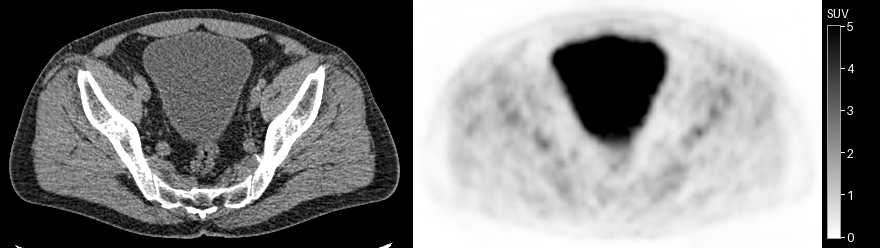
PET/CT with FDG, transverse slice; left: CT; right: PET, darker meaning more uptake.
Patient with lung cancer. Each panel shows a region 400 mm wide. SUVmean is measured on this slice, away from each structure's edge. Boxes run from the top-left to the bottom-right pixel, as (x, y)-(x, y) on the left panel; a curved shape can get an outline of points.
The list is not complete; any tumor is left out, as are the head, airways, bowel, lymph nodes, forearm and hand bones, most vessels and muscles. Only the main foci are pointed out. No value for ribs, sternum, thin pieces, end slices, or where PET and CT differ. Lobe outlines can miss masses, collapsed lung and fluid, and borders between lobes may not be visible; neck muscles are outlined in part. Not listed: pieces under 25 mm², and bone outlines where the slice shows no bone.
Pelvis.
Anatomy and uptake:
- Bladder: (145, 32)-(250, 136); peak above the display maximum of SUV 5
- Left external iliac artery: (258, 77)-(266, 87)
- Right external iliac artery: (133, 74)-(141, 84)
- Left external iliac vein: (250, 87)-(260, 106)
- Right external iliac vein: (138, 80)-(150, 99)
- Left gluteus maximus: outline (358, 162) (367, 162) (371, 168) (371, 175) (364, 183) (308, 196) (261, 220) (248, 220) (245, 216) (248, 208) (274, 196) (299, 174); mean SUV 0.7
- Right gluteus maximus: outline (41, 159) (110, 177) (157, 207) (161, 211) (160, 220) (144, 220) (86, 196) (47, 186) (38, 173); mean SUV 0.8
- Left gluteus medius: (288, 85)-(367, 170); mean SUV 0.9
- Right gluteus medius: (36, 85)-(117, 169); mean SUV 1.1
- Left gluteus minimus: outline (333, 74) (347, 84) (334, 118) (311, 141) (296, 144) (296, 139) (318, 118) (324, 104) (325, 82); mean SUV 1.0
- Right gluteus minimus: outline (64, 74) (72, 76) (81, 110) (109, 140) (109, 150) (96, 146) (71, 121) (62, 96); mean SUV 1.1
- Left iliopsoas muscle: (261, 56)-(317, 116); mean SUV 1.1
- Right iliopsoas muscle: (82, 60)-(140, 118); mean SUV 1.2
- Left iliac bone: outline (319, 67) (323, 67) (323, 86) (312, 123) (292, 142) (263, 192) (253, 198) (251, 179) (258, 169) (259, 157) (265, 152) (268, 125) (292, 101) (305, 77); mean SUV 1.6
- Right iliac bone: outline (79, 71) (87, 71) (109, 103) (134, 124) (141, 153) (150, 175) (154, 176) (152, 187) (146, 193) (138, 186) (110, 139) (91, 123) (85, 113) (78, 83); mean SUV 1.6
- Sacrum: (155, 176)-(252, 216); mean SUV 1.0